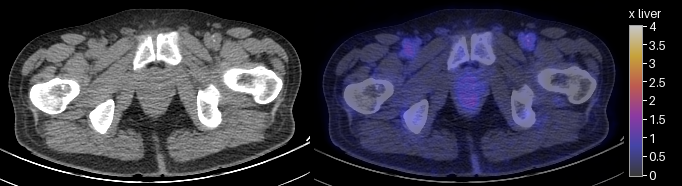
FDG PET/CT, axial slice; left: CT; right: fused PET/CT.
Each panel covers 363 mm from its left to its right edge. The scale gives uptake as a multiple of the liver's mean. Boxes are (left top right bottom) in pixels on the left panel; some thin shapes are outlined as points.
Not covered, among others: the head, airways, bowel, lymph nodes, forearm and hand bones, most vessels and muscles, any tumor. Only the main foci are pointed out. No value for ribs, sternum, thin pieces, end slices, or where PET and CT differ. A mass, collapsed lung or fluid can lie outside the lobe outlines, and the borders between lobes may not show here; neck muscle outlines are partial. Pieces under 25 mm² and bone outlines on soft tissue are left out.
The slice passes through the pelvis.
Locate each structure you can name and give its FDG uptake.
Anatomy and uptake:
Left femoral artery: (213 34 220 42)
Left femoral vein: (205 35 212 45)
Left gluteus maximus: (170 111 270 161); mean uptake 0.3 times the liver's
Right gluteus maximus: (39 121 140 159); mean uptake 0.3 times the liver's
Left iliopsoas: (220 41 248 63); mean uptake 0.2 times the liver's
Right iliopsoas: (65 53 86 76); mean uptake 0.3 times the liver's
Left ischium: (197 87 220 128); mean uptake 0.4 times the liver's
Left pubic bone: (157 33 181 64); mean uptake 0.6 times the liver's
Right ischium: (90 100 113 133); mean uptake 0.6 times the liver's
Right pubic body: (133 36 153 69); mean uptake 0.7 times the liver's
Left femur: (224 67 281 103); mean uptake 0.2 times the liver's
Right femur: (30 78 80 113); mean uptake 0.2 times the liver's